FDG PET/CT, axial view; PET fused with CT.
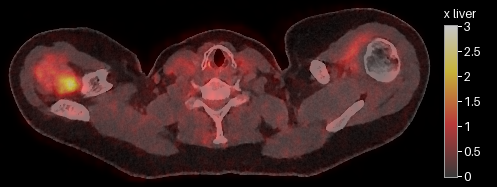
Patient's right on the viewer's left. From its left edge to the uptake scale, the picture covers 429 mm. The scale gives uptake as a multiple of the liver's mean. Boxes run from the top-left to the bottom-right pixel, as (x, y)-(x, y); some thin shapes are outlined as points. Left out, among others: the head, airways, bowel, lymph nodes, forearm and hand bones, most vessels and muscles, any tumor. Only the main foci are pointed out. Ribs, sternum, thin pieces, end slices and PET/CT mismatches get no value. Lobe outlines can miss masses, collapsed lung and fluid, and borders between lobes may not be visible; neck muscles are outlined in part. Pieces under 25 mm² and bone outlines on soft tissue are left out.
The slice passes through the lower neck.
[{"structure": "right lobe of the thyroid", "location": "(195, 60)-(200, 68)"}, {"structure": "left paraspinal muscles (part)", "location": "(226, 113)-(254, 140)", "uptake": "about 0.3 x liver"}, {"structure": "right paraspinal muscles (part)", "location": "(180, 113)-(210, 140)", "uptake": "about 0.4 x liver"}, {"structure": "left clavicle", "location": "(308, 60)-(330, 82)"}, {"structure": "right clavicle", "location": "(84, 69)-(114, 94)", "uptake": "about 0.3 x liver"}, {"structure": "left humerus", "location": "(364, 38)-(401, 83)", "uptake": "about 0.2 x liver"}, {"structure": "left scapula", "location": "outline (356, 101) (363, 101) (364, 105) (354, 112) (338, 131) (325, 131) (334, 119) (337, 119)"}, {"structure": "right scapula", "location": "(55, 101)-(94, 123)", "uptake": "about 0.6 x liver"}, {"structure": "cervical vertebrae (parts of two levels)", "location": "(202, 78)-(229, 99) and (201, 90)-(207, 99) and (224, 90)-(229, 99) and outline (244, 93) (249, 95) (249, 99) (227, 113) (221, 123) (226, 142) (218, 145) (213, 143) (215, 126) (210, 118) (200, 109) (184, 105) (192, 98) (218, 112) (228, 101)"}]
A focus of increased uptake lies in the right arm or shoulder, at (58, 75)-(79, 93); up to 2.6 x liver.